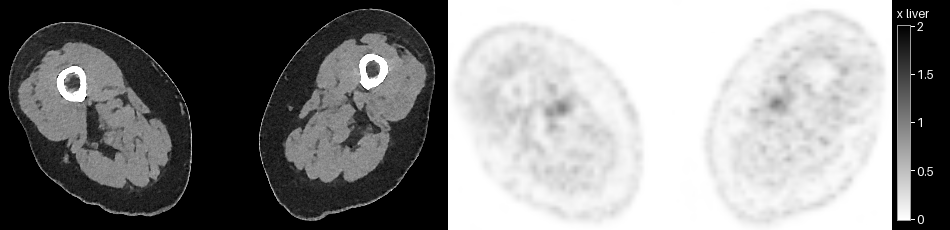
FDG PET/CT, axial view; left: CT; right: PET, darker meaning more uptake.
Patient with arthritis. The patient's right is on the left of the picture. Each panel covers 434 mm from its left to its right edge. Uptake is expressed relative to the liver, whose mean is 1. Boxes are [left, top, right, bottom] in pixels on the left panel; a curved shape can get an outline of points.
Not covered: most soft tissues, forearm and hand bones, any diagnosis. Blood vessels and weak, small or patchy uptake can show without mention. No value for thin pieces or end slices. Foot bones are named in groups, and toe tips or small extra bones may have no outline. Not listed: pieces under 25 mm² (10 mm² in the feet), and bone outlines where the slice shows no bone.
Thighs.
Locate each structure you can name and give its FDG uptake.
Left femur, [359, 53, 388, 88], mean uptake 0.1 times the liver's. The right femur is at [57, 65, 87, 101], mean uptake 0.2 times the liver's.